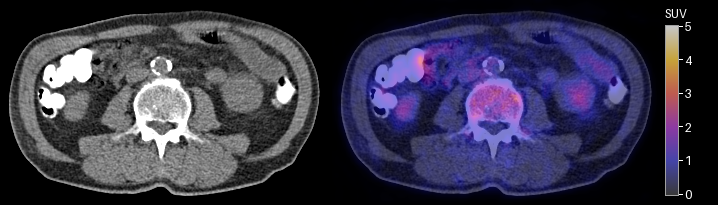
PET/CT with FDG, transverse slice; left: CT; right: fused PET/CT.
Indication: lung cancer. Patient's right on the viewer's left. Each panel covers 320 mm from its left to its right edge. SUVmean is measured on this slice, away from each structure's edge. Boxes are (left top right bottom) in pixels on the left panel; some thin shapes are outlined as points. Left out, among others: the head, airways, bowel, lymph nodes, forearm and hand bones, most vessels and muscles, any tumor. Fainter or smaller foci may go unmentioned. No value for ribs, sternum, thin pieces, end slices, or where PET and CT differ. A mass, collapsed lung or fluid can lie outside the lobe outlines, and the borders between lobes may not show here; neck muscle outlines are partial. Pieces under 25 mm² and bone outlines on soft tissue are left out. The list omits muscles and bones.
Abdominal level.
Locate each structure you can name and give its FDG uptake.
Left kidney (224 91 260 110): SUVmean 1.4. The right kidney is at (65 92 89 119), SUVmean 1.6. Aorta (150 55 170 73): SUVmean 1.2. The inferior vena cava is at (127 66 147 81), SUVmean 1.3.